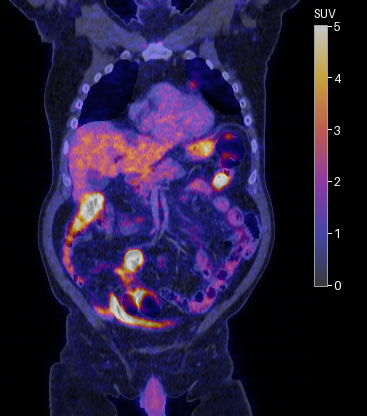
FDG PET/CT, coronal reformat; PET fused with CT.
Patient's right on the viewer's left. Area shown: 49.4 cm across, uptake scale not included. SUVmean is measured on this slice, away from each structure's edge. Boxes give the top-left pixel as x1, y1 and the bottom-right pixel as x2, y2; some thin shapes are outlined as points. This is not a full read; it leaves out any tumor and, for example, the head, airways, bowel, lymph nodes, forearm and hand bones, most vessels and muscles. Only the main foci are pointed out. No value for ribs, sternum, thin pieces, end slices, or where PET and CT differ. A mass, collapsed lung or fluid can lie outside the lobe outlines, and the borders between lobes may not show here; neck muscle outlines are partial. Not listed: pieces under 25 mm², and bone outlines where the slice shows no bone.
The plane lies in the front part of the trunk.
The gallbladder is at x1=86 y1=167 x2=108 y2=190, SUVmean about 1.3, below the liver. Liver, x1=68 y1=122 x2=174 y2=201, SUVmean about 2.6. Right middle lobe, x1=78 y1=96 x2=130 y2=125, SUVmean about 0.5, well below the liver. Left upper lobe x1=186 y1=58 x2=240 y2=113: SUVmean about 0.5, well below the liver. Right upper lobe, x1=89 y1=60 x2=135 y2=98, SUVmean about 0.5, well below the liver. The pancreas is at x1=138 y1=157 x2=184 y2=196, SUVmean about 1.9, below the liver. Stomach, x1=184 y1=139 x2=214 y2=160 and x1=126 y1=169 x2=149 y2=179, SUVmean about 3.5; in or next to it: peak over SUV 5, where the scale ends. Myocardium, x1=171 y1=96 x2=214 y2=136, SUVmean about 1.5, below the liver. The right atrium is at x1=129 y1=103 x2=140 y2=115 and x1=141 y1=120 x2=144 y2=126. Left ventricle x1=181 y1=101 x2=208 y2=132: SUVmean about 1.7, below the liver. The right ventricle is at x1=140 y1=84 x2=185 y2=140, SUVmean about 1.6, below the liver. Portal and splenic vein: x1=118 y1=152 x2=123 y2=155. The sternum is at x1=142 y1=43 x2=171 y2=59. The right ribs are at x1=120 y1=51 x2=127 y2=57 and x1=104 y1=64 x2=112 y2=72 and x1=94 y1=73 x2=100 y2=81 and x1=82 y1=84 x2=88 y2=93 and x1=76 y1=99 x2=81 y2=108 and x1=70 y1=118 x2=76 y2=128 and x1=64 y1=141 x2=67 y2=153 and x1=63 y1=172 x2=66 y2=185. The left ribs are at x1=186 y1=51 x2=194 y2=57 and x1=206 y1=60 x2=212 y2=68 and x1=222 y1=71 x2=227 y2=80 and x1=232 y1=84 x2=237 y2=91 and x1=239 y1=99 x2=244 y2=108 and x1=244 y1=116 x2=250 y2=125 and x1=252 y1=139 x2=255 y2=151 and x1=248 y1=169 x2=255 y2=183.
There is also increased uptake at x1=123 y1=249 x2=141 y2=271, x1=213 y1=172 x2=227 y2=188 and x1=118 y1=270 x2=121 y2=274 (brightest of these: peak over SUV 5, where the scale ends), outside the named organs. Uptake is also increased at x1=73 y1=193 x2=102 y2=231, x1=110 y1=294 x2=158 y2=325 and x1=132 y1=290 x2=144 y2=304 (brightest of these: peak over SUV 5, where the scale ends).